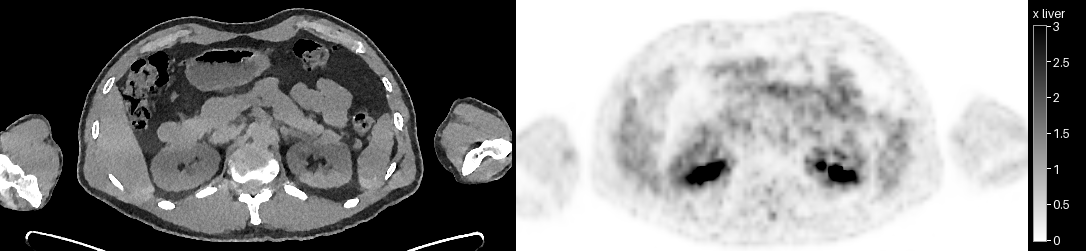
PET/CT with FDG, axial slice; left: CT; right: PET, darker meaning more uptake.
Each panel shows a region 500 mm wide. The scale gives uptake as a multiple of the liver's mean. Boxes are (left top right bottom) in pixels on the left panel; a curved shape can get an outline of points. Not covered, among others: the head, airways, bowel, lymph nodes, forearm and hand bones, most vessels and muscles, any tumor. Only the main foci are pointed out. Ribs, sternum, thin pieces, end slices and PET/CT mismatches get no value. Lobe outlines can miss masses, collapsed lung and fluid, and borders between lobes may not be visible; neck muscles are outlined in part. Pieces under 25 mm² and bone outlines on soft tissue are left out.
Abdominal level.
Left adrenal gland at (282 128 300 136). The left kidney is at (287 134 352 188), mean uptake 2.0 times the liver's. Right kidney, (150 146 218 190), mean uptake 2.9 times the liver's. Liver (98 88 151 198): mean uptake on this slice 1.1 times the whole liver's mean. The pancreas is at (196 94 254 130) and outline 269,91 280,91 300,109 302,116 337,136 323,131 310,135 287,124 265,101 264,93, mean uptake 0.9 times the liver's. The spleen is at (359 116 393 187), mean uptake 1.0 times the liver's. The stomach is at (187 48 264 88), mean uptake 0.8 times the liver's; within 1 cm of its outline or inside it: peak uptake 2.1 times the liver's mean. The aorta is at (252 122 277 144), mean uptake 0.8 times the liver's. The inferior vena cava is at (210 125 237 144), mean uptake 0.8 times the liver's. Left deep back muscles (261 195 337 226): mean uptake 0.3 times the liver's. Right deep back muscles (177 197 247 228): mean uptake 0.4 times the liver's. The left humerus is at (461 137 511 178), mean uptake 0.2 times the liver's. The right humerus is at (0 154 40 205), mean uptake 0.2 times the liver's. Vertebrae (parts of two levels): (256 172 275 181) and (267 189 272 196) and (238 191 269 224). Right ribs: (103 78 114 93) and (92 121 97 137) and (109 175 122 190) and (197 187 218 197) and (158 201 174 209). Left ribs at (357 43 362 53) and (383 78 391 91) and (394 114 402 129) and (386 163 394 179) and (283 184 307 199) and (344 198 357 207).
On PET there is increased uptake at (297 158 342 184), in or next to the left kidney (peak above 3 times the liver's mean, the top of the scale). On PET there is increased uptake at (166 160 212 186), in or next to the right kidney (peak above 3 times the liver's mean, the top of the scale).